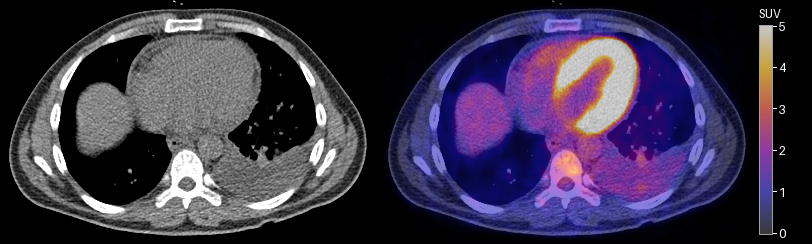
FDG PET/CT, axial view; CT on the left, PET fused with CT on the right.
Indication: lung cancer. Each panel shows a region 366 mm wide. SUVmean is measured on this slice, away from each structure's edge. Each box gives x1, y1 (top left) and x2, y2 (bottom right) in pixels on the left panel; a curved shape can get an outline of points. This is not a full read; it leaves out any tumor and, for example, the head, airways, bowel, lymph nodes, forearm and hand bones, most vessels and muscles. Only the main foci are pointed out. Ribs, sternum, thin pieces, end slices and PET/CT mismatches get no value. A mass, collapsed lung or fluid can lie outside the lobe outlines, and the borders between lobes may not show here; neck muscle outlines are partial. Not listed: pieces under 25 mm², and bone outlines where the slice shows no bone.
Level of the lung bases and upper abdomen.
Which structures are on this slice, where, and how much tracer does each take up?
Liver x1=77 y1=85 x2=127 y2=144: mean SUV 1.9. The lower lobe of the left lung is at x1=240 y1=80 x2=315 y2=143, mean SUV 1.2. Lower lobe of the right lung x1=59 y1=93 x2=170 y2=204: mean SUV 0.8. Middle lobe of the right lung x1=66 y1=36 x2=150 y2=93: mean SUV 0.6. The upper lobe of the left lung is at x1=240 y1=33 x2=304 y2=99 and x1=288 y1=93 x2=299 y2=102, mean SUV 1.2. Heart muscle outline 223,42 242,43 255,60 253,99 247,110 233,121 222,121 219,116 242,99 245,88 245,60 236,50 226,50 211,63 207,72 182,85 186,74: above the display maximum of SUV 5. The left atrium is at x1=171 y1=97 x2=213 y2=132, mean SUV 2.7. Right atrium x1=128 y1=68 x2=175 y2=127: mean SUV 1.7. Left ventricle x1=182 y1=51 x2=244 y2=115: mean SUV 4.3. The right ventricle is at x1=151 y1=36 x2=222 y2=88, mean SUV 3.3. The aorta is at x1=197 y1=134 x2=222 y2=159, mean SUV 2.3. The left paraspinal muscles are at x1=191 y1=199 x2=235 y2=222, mean SUV 0.9. Right paraspinal muscles x1=142 y1=199 x2=182 y2=221: mean SUV 1.0. Left scapula at x1=317 y1=150 x2=334 y2=174. Right scapula: x1=35 y1=157 x2=50 y2=172. Sternum: x1=166 y1=19 x2=201 y2=31. Vertebrae (parts of two levels) outline 184,150 191,151 199,159 203,171 202,186 220,197 217,206 202,195 173,195 162,206 155,204 158,194 172,186 172,162 and x1=183 y1=199 x2=189 y2=207: mean SUV 2.8. The right ribs are at x1=109 y1=36 x2=115 y2=42 and x1=60 y1=60 x2=79 y2=88 and x1=51 y1=105 x2=59 y2=128 and x1=54 y1=146 x2=65 y2=172 and x1=164 y1=175 x2=168 y2=184 and x1=85 y1=197 x2=124 y2=212. Left ribs at x1=257 y1=28 x2=268 y2=38 and x1=302 y1=65 x2=315 y2=85 and x1=317 y1=105 x2=325 y2=125 and x1=309 y1=140 x2=322 y2=164 and x1=204 y1=175 x2=214 y2=186 and x1=247 y1=191 x2=292 y2=209.